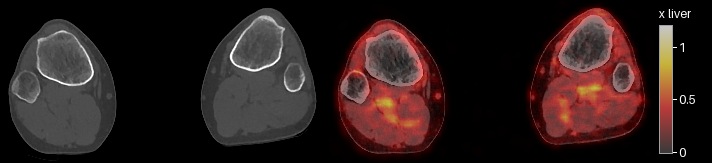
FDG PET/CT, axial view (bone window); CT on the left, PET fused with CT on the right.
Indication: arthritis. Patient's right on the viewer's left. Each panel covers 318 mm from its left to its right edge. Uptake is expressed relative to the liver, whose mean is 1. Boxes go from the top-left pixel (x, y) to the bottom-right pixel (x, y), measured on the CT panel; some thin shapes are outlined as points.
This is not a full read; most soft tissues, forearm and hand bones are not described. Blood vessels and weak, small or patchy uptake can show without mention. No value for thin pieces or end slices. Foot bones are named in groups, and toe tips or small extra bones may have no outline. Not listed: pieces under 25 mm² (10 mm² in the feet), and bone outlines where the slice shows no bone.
Lower legs.
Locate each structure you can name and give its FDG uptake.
The left fibula is at (285, 63) to (305, 92), about 0.1 x liver. Right fibula, (13, 73) to (40, 102), about 0.1 x liver. Left tibia, (229, 14) to (284, 72), about 0.1 x liver. Right tibia, (36, 28) to (93, 86), about 0.1 x liver.